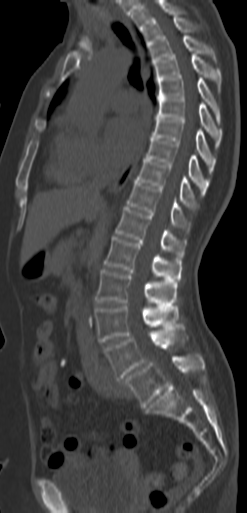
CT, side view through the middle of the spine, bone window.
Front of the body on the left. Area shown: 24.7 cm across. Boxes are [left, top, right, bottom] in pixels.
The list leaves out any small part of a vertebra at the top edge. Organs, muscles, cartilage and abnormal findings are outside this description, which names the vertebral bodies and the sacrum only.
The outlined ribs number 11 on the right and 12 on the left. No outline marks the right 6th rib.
Numbering runs down from C1 and counts 12 vertebrae as thoracic, with or without ribs. That leaves five lumbar vertebrae above the sacrum.
The vertebral bodies shown are:
T1: [122, 0, 138, 12] (cut by the top edge)
T2: [133, 9, 149, 25]
T3: [143, 24, 161, 41]
T4: [150, 41, 170, 59]
T5: [155, 59, 178, 77]
T6: [159, 78, 183, 97]
T7: [159, 99, 184, 117]
T8: [154, 120, 183, 140]
T9: [148, 141, 177, 162]
T10: [140, 161, 167, 185]
T11: [129, 185, 160, 210]
T12: [117, 210, 149, 239]
L1: [106, 238, 138, 269]
L2: [98, 272, 130, 301]
L3: [96, 309, 128, 339]
L4: [106, 339, 141, 376]
L5: [128, 366, 164, 402]
Sacrum and coccyx: [145, 381, 225, 503]